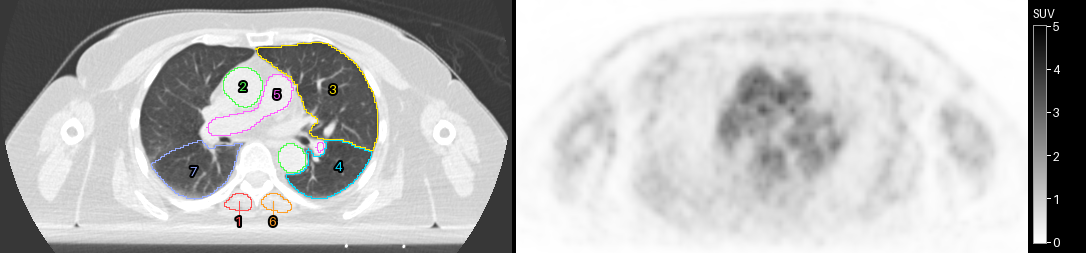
[18F]FDG PET/CT, transverse slice (lung window); CT on the left, PET in inverted gray scale on the right.
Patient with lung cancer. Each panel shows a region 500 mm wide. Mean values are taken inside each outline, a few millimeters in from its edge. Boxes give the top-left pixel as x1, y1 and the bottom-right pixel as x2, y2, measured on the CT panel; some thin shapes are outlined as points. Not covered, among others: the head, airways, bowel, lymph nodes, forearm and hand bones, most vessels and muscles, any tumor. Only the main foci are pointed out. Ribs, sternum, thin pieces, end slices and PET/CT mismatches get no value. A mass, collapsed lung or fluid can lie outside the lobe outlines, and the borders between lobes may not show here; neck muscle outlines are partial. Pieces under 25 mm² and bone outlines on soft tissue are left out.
The slice passes through the chest.
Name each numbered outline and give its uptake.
1: right deep back muscles, SUVmean 0.9
2: aorta, SUVmean 2.3
3: left upper lobe, SUVmean 0.6
4: left lower lobe, SUVmean 0.5
5: pulmonary artery, SUVmean 2.3
6: left deep back muscles, SUVmean 0.9
7: right lower lobe, SUVmean 0.7
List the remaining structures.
Right upper lobe: x1=140 y1=43 x2=253 y2=162; SUVmean 0.5
Left humerus: x1=434 y1=120 x2=455 y2=144; SUVmean 0.7
Right humerus: x1=61 y1=119 x2=82 y2=144; SUVmean 0.7
Left scapula: x1=343 y1=192 x2=377 y2=218
Right scapula: x1=138 y1=193 x2=166 y2=218
Sternum: x1=247 y1=32 x2=273 y2=45
Vertebrae (parts of two levels): x1=240 y1=143 x2=273 y2=173 and x1=264 y1=180 x2=271 y2=186 and x1=241 y1=182 x2=250 y2=187 and x1=241 y1=185 x2=271 y2=204; SUVmean 2.2
Right ribs: x1=192 y1=36 x2=207 y2=42 and x1=144 y1=65 x2=159 y2=87 and x1=131 y1=110 x2=139 y2=129 and x1=137 y1=150 x2=146 y2=176 and outline 237,168 241,174 240,181 226,197 216,203 193,210 172,203 172,200 197,202 207,199 235,177
Left ribs: x1=309 y1=34 x2=333 y2=44 and x1=366 y1=71 x2=379 y2=96 and x1=378 y1=120 x2=385 y2=142 and x1=358 y1=163 x2=374 y2=189 and outline 274,173 286,187 313,206 304,205 288,198 274,184 272,179